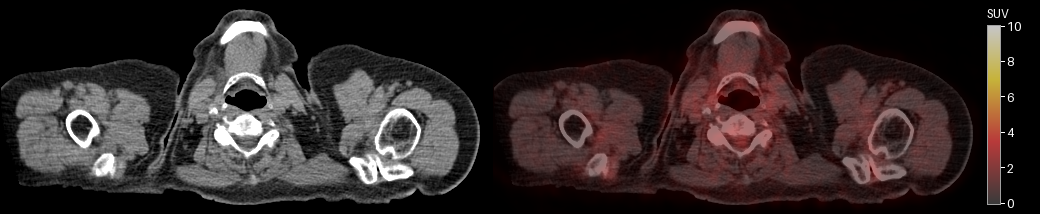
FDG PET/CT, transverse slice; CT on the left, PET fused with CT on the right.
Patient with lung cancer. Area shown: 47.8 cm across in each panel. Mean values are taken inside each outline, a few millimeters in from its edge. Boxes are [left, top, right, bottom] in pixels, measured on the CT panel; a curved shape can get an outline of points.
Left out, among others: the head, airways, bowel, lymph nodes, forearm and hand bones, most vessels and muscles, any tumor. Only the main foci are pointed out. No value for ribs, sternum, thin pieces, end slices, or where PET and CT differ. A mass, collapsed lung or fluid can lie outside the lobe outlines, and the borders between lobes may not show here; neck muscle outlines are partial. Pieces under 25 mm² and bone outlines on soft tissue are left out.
Level of the middle cervical spine.
Left paraspinal muscles (part) [255, 152, 280, 176]: mean SUV 1.0. Right paraspinal muscles (part): [212, 155, 234, 173]. Left clavicle, [351, 154, 377, 182], mean SUV 0.8. Left humerus [375, 108, 419, 160]: mean SUV 0.6. Right humerus [66, 109, 98, 147]: mean SUV 0.5. Left scapula [372, 152, 411, 179]: mean SUV 0.8. Right scapula: [95, 154, 113, 174]. The cervical vertebrae (parts of two levels) are at [215, 114, 260, 144] and [243, 129, 277, 154] and [226, 134, 237, 148], mean SUV 1.7.